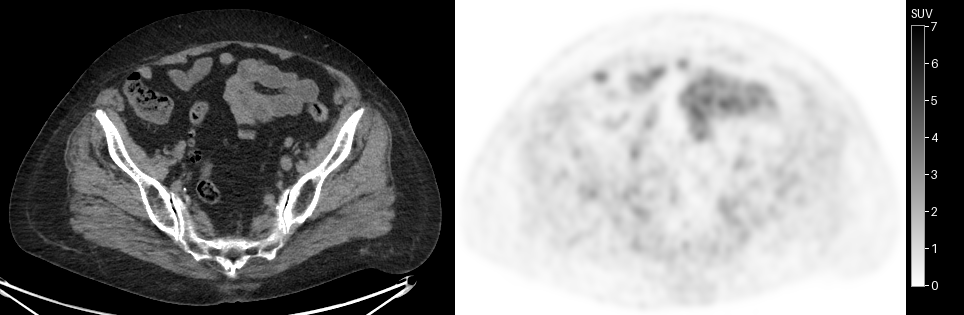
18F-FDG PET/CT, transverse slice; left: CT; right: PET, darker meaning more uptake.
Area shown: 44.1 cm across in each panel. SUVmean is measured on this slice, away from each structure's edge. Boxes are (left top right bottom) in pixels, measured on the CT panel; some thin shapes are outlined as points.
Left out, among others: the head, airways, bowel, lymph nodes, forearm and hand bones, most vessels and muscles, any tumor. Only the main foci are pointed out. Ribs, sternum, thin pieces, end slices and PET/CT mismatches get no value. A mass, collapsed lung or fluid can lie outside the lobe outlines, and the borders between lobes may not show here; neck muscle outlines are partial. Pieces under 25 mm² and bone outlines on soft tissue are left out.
The slice passes through the pelvis.
Anatomy and uptake:
Left iliac artery: (284 138 291 146)
Right iliac artery: (178 142 183 148)
Left iliac vein: (280 155 291 170)
Right iliac vein: (174 146 183 159)
Left deep back muscles: (250 262 260 270)
Left gluteus maximus: outline 383,195 390,201 391,213 384,230 332,243 291,266 279,266 279,253 297,238 328,218; SUVmean 0.7
Right gluteus maximus: (71 197 192 273); SUVmean 0.8
Left gluteus medius: (322 125 387 210); SUVmean 1.0
Right gluteus medius: outline 78,135 83,135 93,162 134,195 142,206 141,213 128,211 104,197 82,192 74,186 70,150; SUVmean 1.0
Left gluteus minimus: outline 365,116 371,118 372,127 360,154 347,168 330,177 330,173 347,156 355,128; SUVmean 1.0
Right gluteus minimus: outline 92,123 99,128 107,153 131,181 132,187 109,172 95,156 89,138; SUVmean 0.9
Left iliopsoas: outline 342,110 349,118 330,151 314,169 301,173 297,167 299,157 293,148 296,146 302,152 312,148; SUVmean 0.8
Right iliopsoas: outline 118,125 148,154 170,157 171,163 162,177 154,178 137,166 123,145; SUVmean 0.8
Left ilium: outline 361,108 363,111 355,125 347,155 323,179 311,213 287,232 283,214 290,191 325,159 349,119; SUVmean 1.1
Right ilium: outline 98,110 105,113 131,160 168,194 177,222 177,239 151,220 138,184 111,157 105,131 95,114; SUVmean 1.2
Sacrum: outline 285,192 281,214 282,244 272,258 259,255 256,247 248,248 249,257 232,276 228,274 230,269 215,259 216,248 208,249 208,257 196,259 180,241 180,223 172,196 183,203 198,238 213,241 230,237 256,242 266,239 274,230 276,207; SUVmean 1.2